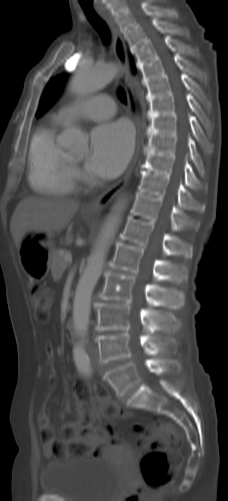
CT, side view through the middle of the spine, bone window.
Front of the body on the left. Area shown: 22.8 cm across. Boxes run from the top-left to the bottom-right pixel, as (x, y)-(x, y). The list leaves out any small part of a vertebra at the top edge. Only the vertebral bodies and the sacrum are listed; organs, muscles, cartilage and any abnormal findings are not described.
The vertebral bodies shown are:
C7: (111, 0)-(126, 13) (cut by the top edge)
T1: (117, 13)-(134, 28)
T2: (126, 28)-(144, 45)
T3: (136, 43)-(154, 62)
T4: (141, 61)-(161, 79)
T5: (147, 78)-(169, 95)
T6: (151, 96)-(174, 113)
T7: (151, 114)-(175, 131)
T8: (149, 132)-(175, 152)
T9: (146, 153)-(172, 173)
T10: (140, 174)-(166, 195)
T11: (133, 197)-(160, 219)
T12: (123, 220)-(153, 245)
L1: (114, 246)-(141, 269)
L2: (102, 273)-(133, 299)
L3: (98, 303)-(129, 329)
L4: (98, 333)-(129, 362)
L5: (106, 363)-(138, 392)
Sacrum and coccyx: (127, 378)-(202, 488)